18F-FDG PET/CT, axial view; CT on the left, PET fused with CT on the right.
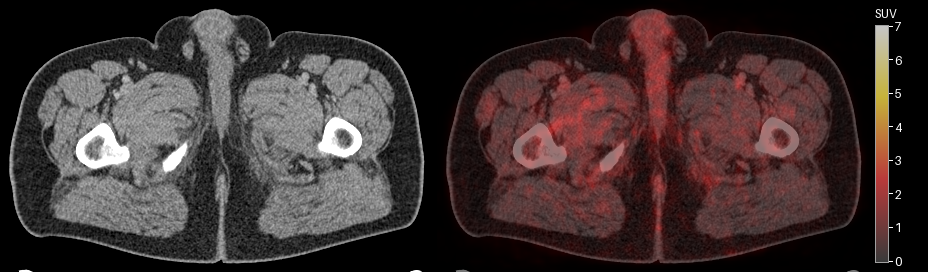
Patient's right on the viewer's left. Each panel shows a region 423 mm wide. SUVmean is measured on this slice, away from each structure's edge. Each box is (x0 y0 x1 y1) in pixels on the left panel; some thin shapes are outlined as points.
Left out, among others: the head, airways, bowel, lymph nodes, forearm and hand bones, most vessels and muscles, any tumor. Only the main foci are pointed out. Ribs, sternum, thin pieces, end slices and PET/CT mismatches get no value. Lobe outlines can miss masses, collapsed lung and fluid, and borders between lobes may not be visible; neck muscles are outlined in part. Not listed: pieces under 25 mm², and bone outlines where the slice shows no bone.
Pelvic level.
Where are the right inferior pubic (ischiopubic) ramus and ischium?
At (164 144 186 171).
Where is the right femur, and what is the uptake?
At (76 123 128 167); SUVmean 1.1.
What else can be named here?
Right gluteus maximus: (60 179 183 234); SUVmean 0.7
Left gluteus maximus: (264 169 386 234); SUVmean 0.6
Left femur: (317 117 361 156); SUVmean 0.9